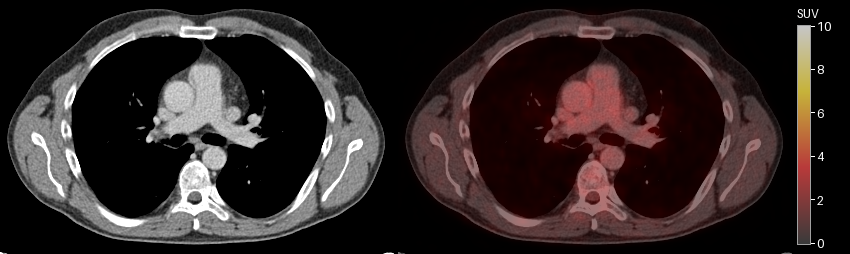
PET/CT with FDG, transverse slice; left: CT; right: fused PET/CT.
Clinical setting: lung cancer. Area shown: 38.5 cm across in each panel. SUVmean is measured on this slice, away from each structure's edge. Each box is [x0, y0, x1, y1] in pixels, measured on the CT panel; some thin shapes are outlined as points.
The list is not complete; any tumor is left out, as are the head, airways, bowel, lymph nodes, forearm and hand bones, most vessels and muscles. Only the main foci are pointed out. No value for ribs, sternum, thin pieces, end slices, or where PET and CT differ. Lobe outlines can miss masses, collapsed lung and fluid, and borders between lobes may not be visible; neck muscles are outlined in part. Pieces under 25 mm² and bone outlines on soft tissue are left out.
The slice passes through the chest.
The lower lobe of the left lung is at [217, 144, 310, 217], mean SUV 0.6. The lower lobe of the right lung is at [91, 144, 193, 216], mean SUV 0.6. Upper lobe of the left lung [206, 35, 325, 170]: mean SUV 0.6. The upper lobe of the right lung is at [72, 38, 200, 182], mean SUV 0.6. Aorta, [164, 81, 193, 111] and [201, 146, 227, 170], mean SUV 2.0. The pulmonary artery is at outline 198,64 216,69 223,111 232,123 256,138 253,146 228,139 210,122 204,122 187,133 161,131 161,127 195,102 191,75, mean SUV 2.0. Left paraspinal muscles, [200, 212, 228, 231], mean SUV 0.9. The right paraspinal muscles are at [160, 212, 191, 231], mean SUV 1.1. The left scapula is at outline 357,139 361,140 361,146 350,153 341,177 323,199 324,193 337,179 344,167 349,144. Right scapula at [32, 133, 62, 194]. Sternum at [181, 26, 215, 38]. The vertebrae (parts of two levels) are at [166, 161, 227, 219] and [194, 218, 197, 228], mean SUV 1.7. Right ribs: [89, 40, 123, 68] and [64, 86, 74, 108] and [61, 121, 70, 139] and [66, 149, 80, 177] and [101, 209, 140, 225]. Left ribs: [285, 49, 314, 79] and [325, 101, 334, 120] and [321, 135, 331, 157] and [288, 172, 316, 213] and [211, 187, 224, 206].